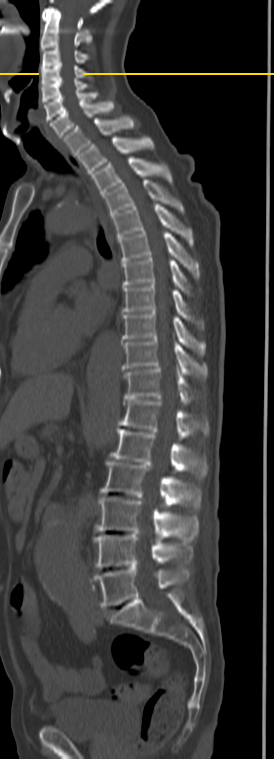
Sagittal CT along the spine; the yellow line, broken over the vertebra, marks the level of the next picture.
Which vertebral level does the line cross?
The slice is at C4.
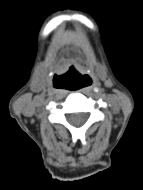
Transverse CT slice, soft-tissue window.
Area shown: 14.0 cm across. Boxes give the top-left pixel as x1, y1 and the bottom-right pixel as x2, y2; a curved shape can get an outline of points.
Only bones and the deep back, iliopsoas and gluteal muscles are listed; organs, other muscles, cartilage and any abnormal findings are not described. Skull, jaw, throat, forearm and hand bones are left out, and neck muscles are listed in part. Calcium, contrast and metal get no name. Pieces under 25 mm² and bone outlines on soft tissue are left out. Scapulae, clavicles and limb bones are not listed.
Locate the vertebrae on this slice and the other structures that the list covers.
C4 vertebra: x1=47 y1=94 x2=103 y2=142 and x1=98 y1=99 x2=106 y2=107